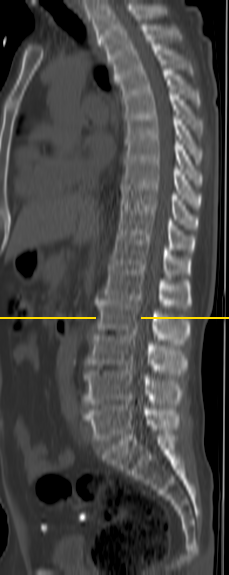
The yellow line on this side view shows where the following axial slice lies.
The line runs through the body of L2.
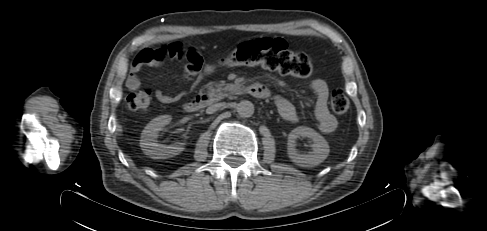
Axial CT, soft-tissue window.
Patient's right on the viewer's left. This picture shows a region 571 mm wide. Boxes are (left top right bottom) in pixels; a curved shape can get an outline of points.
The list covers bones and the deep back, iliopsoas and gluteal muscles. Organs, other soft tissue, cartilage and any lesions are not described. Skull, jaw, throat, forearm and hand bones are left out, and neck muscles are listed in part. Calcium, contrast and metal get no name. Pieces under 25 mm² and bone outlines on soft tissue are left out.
The L2 vertebra is at outline 223,124 239,124 252,131 256,141 257,163 269,172 247,174 240,169 235,176 234,195 228,169 224,168 218,176 206,169 196,170 212,160 213,143. Left 9th rib at (348 86 356 94). Left 10th rib at (358 111 365 125). Left 11th rib at (348 147 356 161). Left 12th rib: (320 168 329 174). The right 9th rib is at (109 91 119 100). Right 10th rib at (108 116 115 131). Right 11th rib at (119 152 126 165). The right 12th rib is at (146 170 155 176). The left humerus is at (423 182 442 198). Right humerus at (21 114 58 168). The left deep back muscles are at (239 173 307 209). Right deep back muscles at (161 174 229 209). The left psoas is at (261 128 273 162). The right psoas is at (195 132 208 159).